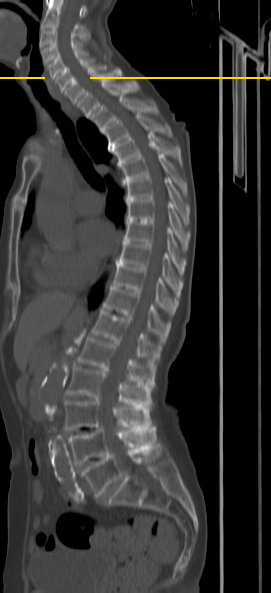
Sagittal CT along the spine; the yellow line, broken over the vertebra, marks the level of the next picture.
The line crosses the C6 vertebral body.
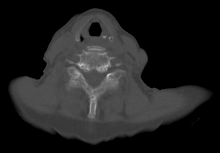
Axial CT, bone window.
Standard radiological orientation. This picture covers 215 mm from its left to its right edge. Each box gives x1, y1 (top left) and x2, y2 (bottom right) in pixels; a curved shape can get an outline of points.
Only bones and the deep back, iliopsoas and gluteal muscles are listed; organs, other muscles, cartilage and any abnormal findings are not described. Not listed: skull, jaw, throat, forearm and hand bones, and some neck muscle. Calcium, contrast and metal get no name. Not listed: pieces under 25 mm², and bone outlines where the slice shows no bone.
Part of C5 at x1=87 y1=46 x2=103 y2=51. C6 vertebra at x1=68 y1=51 x2=111 y2=70. The part of C7 is at outline 70,67 78,70 93,88 107,74 118,69 123,71 115,85 107,87 96,97 94,117 88,117 89,95 80,85 71,82 67,71. Left deep back muscles: x1=99 y1=95 x2=121 y2=118. The right deep back muscles are at x1=60 y1=90 x2=84 y2=115.